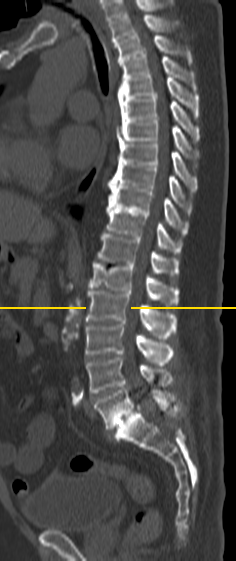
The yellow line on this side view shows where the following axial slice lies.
Level: L2.
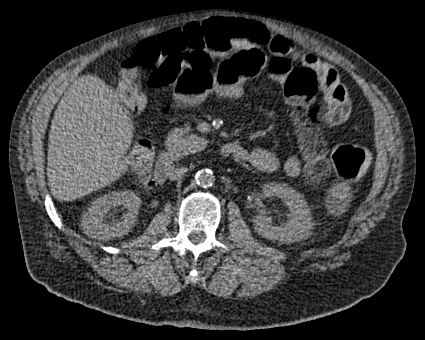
CT, axial slice, soft-tissue window.
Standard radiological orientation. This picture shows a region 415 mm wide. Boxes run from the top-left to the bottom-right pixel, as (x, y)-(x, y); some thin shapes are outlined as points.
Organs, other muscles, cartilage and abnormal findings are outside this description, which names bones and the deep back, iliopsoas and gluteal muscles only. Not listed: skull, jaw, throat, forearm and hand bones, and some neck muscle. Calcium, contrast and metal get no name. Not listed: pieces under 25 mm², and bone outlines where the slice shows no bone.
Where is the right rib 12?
At (102, 247)-(117, 252).
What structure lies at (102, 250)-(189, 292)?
Right paraspinal muscles.
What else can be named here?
Right psoas muscle: (148, 206)-(169, 235)
Right rib 11: (45, 193)-(60, 226)
Left psoas muscle: (227, 204)-(250, 242)
L2: (151, 193)-(223, 258)
Left paraspinal muscles: (202, 252)-(278, 295)